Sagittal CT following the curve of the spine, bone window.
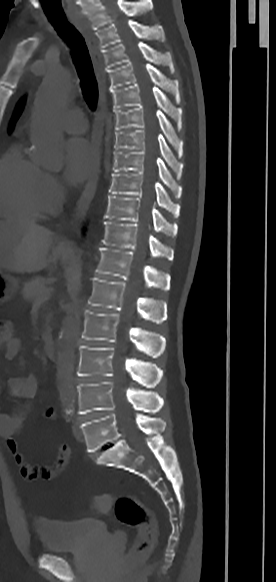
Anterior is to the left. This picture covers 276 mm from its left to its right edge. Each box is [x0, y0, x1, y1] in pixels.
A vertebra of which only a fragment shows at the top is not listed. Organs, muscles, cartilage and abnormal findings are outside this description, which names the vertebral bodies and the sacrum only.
[{"structure": "C7", "location": "[82, 0, 92, 10] (only partly shown)"}, {"structure": "T1", "location": "[90, 7, 108, 24]"}, {"structure": "T2", "location": "[98, 25, 117, 43]"}, {"structure": "T3", "location": "[104, 45, 126, 63]"}, {"structure": "T4", "location": "[109, 64, 134, 84]"}, {"structure": "T5", "location": "[114, 84, 139, 105]"}, {"structure": "T6", "location": "[117, 106, 142, 125]"}, {"structure": "T7", "location": "[115, 130, 144, 147]"}, {"structure": "T8", "location": "[114, 150, 142, 169]"}, {"structure": "T9", "location": "[111, 172, 141, 193]"}, {"structure": "T10", "location": "[107, 195, 139, 219]"}, {"structure": "T11", "location": "[104, 220, 137, 245]"}, {"structure": "T12", "location": "[99, 248, 133, 275]"}, {"structure": "L1", "location": "[90, 278, 123, 307]"}, {"structure": "L2", "location": "[84, 310, 117, 339]"}, {"structure": "L3", "location": "[78, 346, 113, 375]"}, {"structure": "L4", "location": "[79, 382, 113, 411]"}, {"structure": "L5", "location": "[83, 414, 117, 449]"}, {"structure": "sacrum and coccyx", "location": "[96, 436, 183, 571]"}]